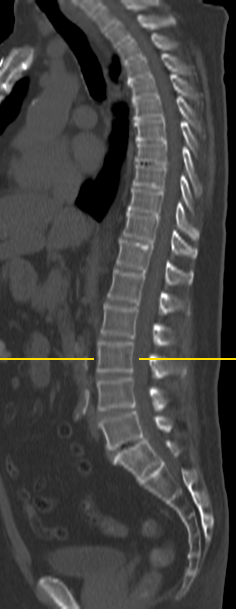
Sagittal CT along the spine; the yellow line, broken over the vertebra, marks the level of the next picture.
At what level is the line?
The line runs through the body of L3.
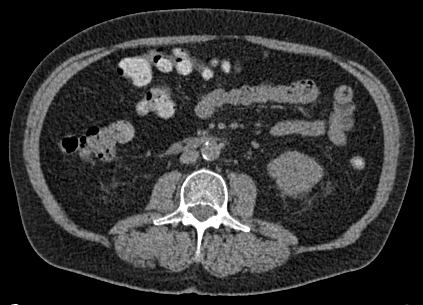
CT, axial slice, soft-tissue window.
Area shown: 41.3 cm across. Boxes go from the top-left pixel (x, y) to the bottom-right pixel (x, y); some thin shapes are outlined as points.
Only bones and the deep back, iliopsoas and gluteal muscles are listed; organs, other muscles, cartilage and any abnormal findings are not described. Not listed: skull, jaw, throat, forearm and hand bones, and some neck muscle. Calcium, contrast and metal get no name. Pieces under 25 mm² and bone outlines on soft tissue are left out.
L3: outline (200, 169) (215, 172) (223, 179) (227, 213) (249, 230) (240, 230) (223, 222) (218, 227) (210, 225) (201, 234) (197, 253) (195, 225) (184, 224) (181, 219) (163, 224) (154, 224) (154, 220) (163, 219) (179, 208) (182, 185) (188, 175). Left paraspinal muscles at (205, 231) to (284, 273). The right paraspinal muscles are at (119, 226) to (193, 268). Left psoas muscle at (230, 174) to (253, 218). Right psoas muscle: (151, 172) to (178, 210).